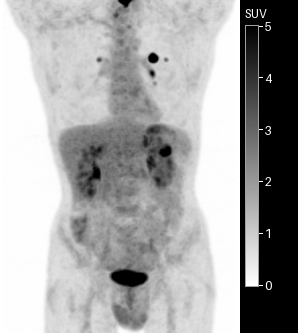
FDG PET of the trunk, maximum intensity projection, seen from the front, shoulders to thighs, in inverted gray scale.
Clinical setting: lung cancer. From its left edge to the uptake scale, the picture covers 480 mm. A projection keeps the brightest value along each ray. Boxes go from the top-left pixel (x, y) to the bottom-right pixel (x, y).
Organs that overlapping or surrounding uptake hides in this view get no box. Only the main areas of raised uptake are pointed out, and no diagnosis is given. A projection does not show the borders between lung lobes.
Heart, (104, 71) to (164, 128), peak SUV 3.0 in this picture. Left kidney, (139, 137) to (178, 194), peak SUV 4.7 in this picture. The right kidney is at (71, 142) to (105, 206), peak over SUV 5, where the scale ends. Urinary bladder, (108, 268) to (148, 290), peak over SUV 5, where the scale ends.
There is a focus of increased uptake in the lower neck or upper chest, near the midline (peak over SUV 5, where the scale ends), at (117, 0) to (132, 8). There is a focus of increased uptake in the left lung field, in or next to the left upper lobe (peak over SUV 5, where the scale ends), at (147, 53) to (158, 63). A focus of increased uptake lies in the chest, near the midline, at (112, 11) to (118, 18); peak SUV 3.7 in this picture.
Further areas of uptake project over the abdomen or pelvis at (157, 145) to (171, 154); peak over SUV 5, where the scale ends.